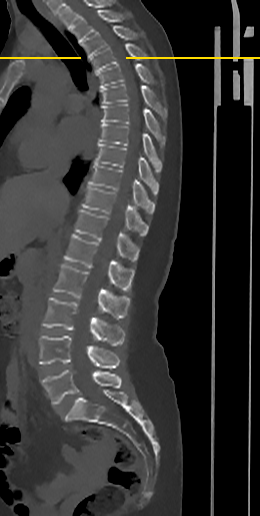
Sagittal CT along the spine; the yellow line, broken over the vertebra, marks the level of the next picture.
The line runs through the body of T4.
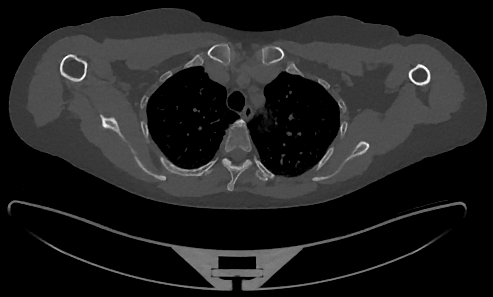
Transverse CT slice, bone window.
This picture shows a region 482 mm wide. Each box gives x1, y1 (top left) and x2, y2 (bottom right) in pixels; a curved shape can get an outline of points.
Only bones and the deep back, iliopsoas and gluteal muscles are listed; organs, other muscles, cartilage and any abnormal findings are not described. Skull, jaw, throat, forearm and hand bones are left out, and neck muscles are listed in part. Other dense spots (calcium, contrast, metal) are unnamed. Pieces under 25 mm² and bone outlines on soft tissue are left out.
T4 vertebra at x1=223 y1=123 x2=252 y2=151 and x1=223 y1=163 x2=245 y2=191. The part of T5 is at x1=254 y1=169 x2=267 y2=181 and x1=243 y1=159 x2=250 y2=167 and x1=205 y1=168 x2=215 y2=176 and x1=223 y1=159 x2=230 y2=164. Left 1st rib at x1=287 y1=64 x2=303 y2=76. Left 2nd rib: x1=318 y1=80 x2=329 y2=88. Left 3rd rib at x1=338 y1=100 x2=345 y2=113. The left 4th rib is at x1=339 y1=123 x2=346 y2=137. The left 5th rib is at x1=253 y1=158 x2=275 y2=178 and x1=315 y1=149 x2=332 y2=171. The right 1st rib is at x1=184 y1=55 x2=201 y2=68. Right 2nd rib at x1=159 y1=72 x2=171 y2=82. The right 3rd rib is at x1=141 y1=97 x2=147 y2=108. Right 4th rib: x1=141 y1=123 x2=149 y2=142. Right 5th rib: outline 162,158 182,169 197,169 215,161 206,172 198,176 185,176 170,171 162,162. The left clavicle is at x1=262 y1=45 x2=284 y2=65. The right clavicle is at x1=208 y1=43 x2=230 y2=64. The left humerus is at x1=409 y1=63 x2=431 y2=85. Right humerus at x1=59 y1=54 x2=87 y2=81. Left scapula: outline 362,142 368,143 367,151 364,154 346,162 341,170 333,176 322,181 314,181 314,177 325,177 333,174 357,145. The right scapula is at outline 101,116 108,119 112,117 115,120 123,138 135,152 136,158 148,171 164,175 166,177 164,181 151,176 139,167 128,146 116,134 105,130. The left deep back muscles are at x1=239 y1=171 x2=261 y2=186. Right deep back muscles at x1=207 y1=167 x2=229 y2=185.